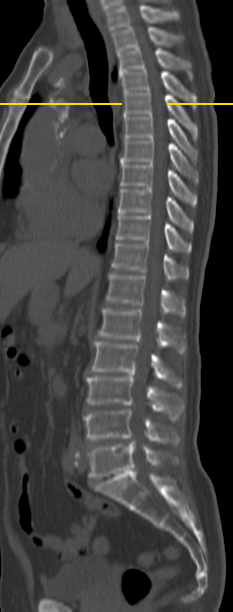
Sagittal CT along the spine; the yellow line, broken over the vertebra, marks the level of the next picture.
The line crosses the T5 vertebral body.
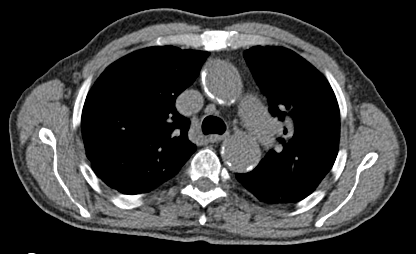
Transverse CT slice, soft-tissue window.
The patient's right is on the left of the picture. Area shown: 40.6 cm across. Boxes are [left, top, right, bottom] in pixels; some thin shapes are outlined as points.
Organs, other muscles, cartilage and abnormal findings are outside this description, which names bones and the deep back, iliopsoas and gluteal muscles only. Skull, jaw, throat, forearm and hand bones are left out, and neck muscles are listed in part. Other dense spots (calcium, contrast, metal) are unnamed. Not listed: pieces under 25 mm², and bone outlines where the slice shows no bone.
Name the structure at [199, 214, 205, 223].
Part of T4.
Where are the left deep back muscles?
At [209, 201, 246, 226].
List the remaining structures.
Right 5th rib: [113, 194, 141, 207]
Right scapula: outline 42,128 48,129 52,133 55,139 56,169 59,177 68,190 70,196 87,211 88,213 87,216 81,214 79,207 72,200 59,182 54,172 53,166 54,151 52,147 49,144 42,141 39,136 39,131
Left scapula: outline 369,153 375,153 377,157 369,167 359,173 351,196 320,225 317,225 316,223 322,217 333,211 350,193 355,183 357,169
Left 4th rib: [332, 151, 345, 179]
T5 vertebra: [190, 150, 220, 183] and [181, 185, 226, 206]
Left 3rd rib: [327, 73, 346, 116]
Right 4th rib: [81, 165, 100, 192]
Left 5th rib: [289, 193, 322, 215] and [222, 172, 230, 184]
Right deep back muscles: [159, 197, 197, 221]
Sternum: [198, 31, 234, 50]
Right 3rd rib: [73, 80, 89, 127]